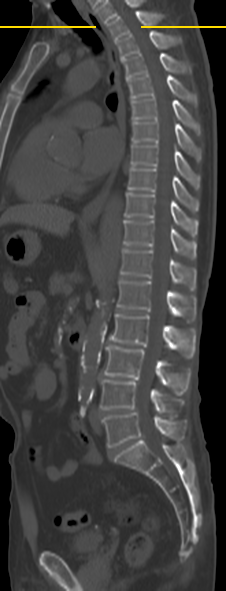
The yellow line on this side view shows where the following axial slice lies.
The line crosses the T2 vertebral body.
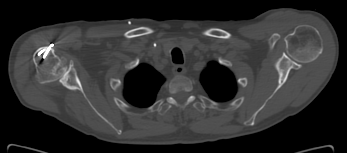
Transverse CT slice, bone window.
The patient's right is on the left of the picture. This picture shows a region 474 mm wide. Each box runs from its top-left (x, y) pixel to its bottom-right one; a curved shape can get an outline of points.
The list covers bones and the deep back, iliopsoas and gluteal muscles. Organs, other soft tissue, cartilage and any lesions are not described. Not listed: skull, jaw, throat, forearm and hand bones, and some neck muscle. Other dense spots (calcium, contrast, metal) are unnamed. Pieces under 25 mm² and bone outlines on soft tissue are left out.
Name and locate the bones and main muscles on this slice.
| Structure | Location |
|---|---|
| T2 vertebra | (169, 76) to (191, 92) and (181, 101) to (190, 107) and (173, 103) to (179, 106) |
| part of T3 | (158, 97) to (175, 113) and (193, 102) to (203, 111) and (188, 96) to (194, 100) |
| left 1st rib | (219, 57) to (231, 65) |
| left 2nd rib | (237, 78) to (246, 86) |
| left 3rd rib | (199, 96) to (220, 109) and (225, 97) to (243, 110) |
| right 1st rib | (125, 58) to (138, 68) |
| right 2nd rib | (110, 78) to (120, 89) |
| right 3rd rib | (115, 98) to (130, 112) and (149, 100) to (162, 111) |
| left clavicle | (203, 28) to (231, 38) |
| right clavicle | (124, 27) to (153, 37) |
| left humerus | (284, 25) to (322, 63) |
| right humerus | (33, 45) to (67, 83) |
| left scapula | outline (283, 51) (301, 66) (290, 70) (285, 82) (258, 112) (253, 124) (246, 124) (245, 121) (275, 89) (277, 72) (272, 60) and (269, 34) to (279, 49) |
| right scapula | outline (70, 60) (73, 62) (87, 99) (102, 116) (109, 119) (114, 127) (120, 130) (120, 133) (112, 129) (107, 122) (102, 121) (93, 108) (89, 107) (89, 103) (80, 91) (71, 90) (59, 81) |
| left deep back muscles | (185, 107) to (203, 122) |
| right deep back muscles | (157, 108) to (179, 125) |